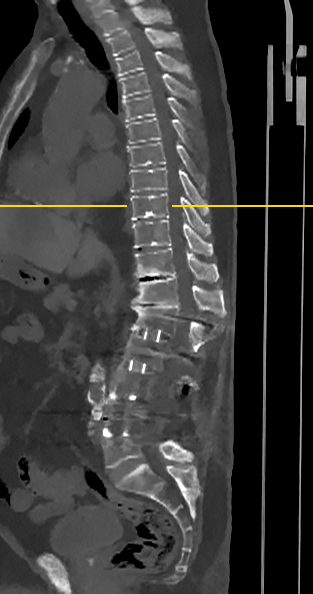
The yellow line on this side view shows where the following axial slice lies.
Level: T9.
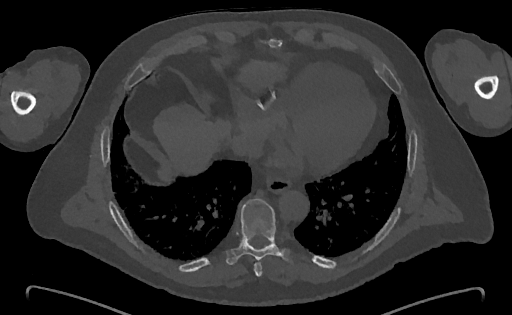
CT, axial slice, bone window.
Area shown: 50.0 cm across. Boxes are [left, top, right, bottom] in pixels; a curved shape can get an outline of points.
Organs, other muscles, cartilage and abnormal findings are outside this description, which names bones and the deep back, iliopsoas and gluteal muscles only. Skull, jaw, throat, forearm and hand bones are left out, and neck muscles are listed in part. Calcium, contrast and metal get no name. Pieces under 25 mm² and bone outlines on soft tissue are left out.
| Structure | Location |
|---|---|
| part of T8 | [253, 264, 261, 275] |
| T9 vertebra | [227, 199, 278, 264] and [284, 250, 287, 258] |
| left 6th rib | [375, 64, 400, 93] |
| left 7th rib | [408, 131, 416, 176] |
| left 8th rib | outline 398,208 399,213 396,221 387,235 367,252 355,257 371,246 375,234 385,226 391,214 |
| left 9th rib | [311, 254, 338, 267] |
| right 6th rib | [124, 64, 150, 89] |
| right 7th rib | [101, 128, 110, 167] |
| right 8th rib | outline 111,202 133,234 134,241 143,250 138,249 115,223 111,213 |
| right 9th rib | [180, 258, 211, 271] |
| left humerus | [474, 73, 499, 99] |
| right humerus | [10, 89, 36, 114] |
| left deep back muscles | [264, 258, 319, 280] |
| right deep back muscles | [200, 259, 251, 281] |